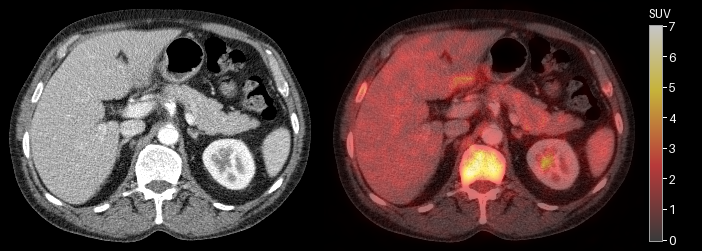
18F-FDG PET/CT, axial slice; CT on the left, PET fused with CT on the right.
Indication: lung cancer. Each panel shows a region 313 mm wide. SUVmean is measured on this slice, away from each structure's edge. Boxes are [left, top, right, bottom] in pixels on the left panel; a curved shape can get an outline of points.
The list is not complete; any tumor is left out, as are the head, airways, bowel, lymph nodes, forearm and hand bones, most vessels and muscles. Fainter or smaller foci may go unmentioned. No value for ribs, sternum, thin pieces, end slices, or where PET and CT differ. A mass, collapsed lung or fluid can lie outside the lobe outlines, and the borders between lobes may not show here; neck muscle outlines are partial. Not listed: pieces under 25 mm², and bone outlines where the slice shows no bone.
Abdominal level.
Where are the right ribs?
At [32, 83, 41, 102] and [22, 134, 27, 158] and [47, 194, 61, 204] and [95, 205, 108, 212].
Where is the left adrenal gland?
At [187, 128, 203, 139].
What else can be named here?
Liver: [30, 29, 180, 204]; SUVmean 1.8
Spleen: [261, 128, 289, 178]; SUVmean 2.1
Pancreas: [164, 85, 257, 135]; SUVmean 1.9
Left kidney: [202, 139, 254, 188]; SUVmean 2.1
Left ribs: [283, 83, 288, 96] and [292, 114, 297, 133] and [269, 180, 281, 192] and [213, 203, 232, 210]
Portal and splenic vein: [124, 102, 152, 116] and [185, 112, 194, 125]; SUVmean 1.6
Inferior vena cava: [121, 120, 144, 136]; SUVmean 1.2
Aorta: [158, 126, 178, 144]; SUVmean 2.0
Vertebra: [124, 145, 180, 222]; SUVmean 4.9
Left deep back muscles: [164, 197, 232, 232]; SUVmean 0.7
Right adrenal gland: [118, 137, 129, 155]
Right deep back muscles: [81, 202, 154, 232]; SUVmean 0.6
Stomach: [161, 36, 204, 82]; SUVmean 0.3
Increased uptake in or close to the left kidney lies at [218, 160, 224, 166]; peak SUV 4.4 in this picture.